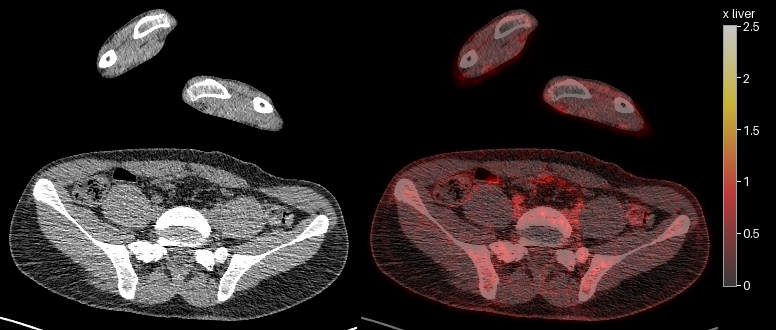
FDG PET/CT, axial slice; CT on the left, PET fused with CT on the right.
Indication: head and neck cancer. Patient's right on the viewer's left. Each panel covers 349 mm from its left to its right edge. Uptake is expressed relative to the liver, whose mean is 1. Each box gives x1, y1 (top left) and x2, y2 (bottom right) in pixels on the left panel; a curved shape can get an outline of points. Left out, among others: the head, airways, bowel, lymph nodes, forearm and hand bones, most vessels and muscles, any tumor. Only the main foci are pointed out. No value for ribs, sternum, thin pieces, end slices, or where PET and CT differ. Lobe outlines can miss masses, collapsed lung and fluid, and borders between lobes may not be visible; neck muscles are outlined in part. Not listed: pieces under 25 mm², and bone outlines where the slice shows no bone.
Pelvic level.
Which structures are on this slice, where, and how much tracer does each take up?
[{"structure": "right iliac artery", "location": "x1=151 y1=194 x2=163 y2=203"}, {"structure": "left iliac vein", "location": "x1=204 y1=209 x2=217 y2=225"}, {"structure": "right iliac vein", "location": "x1=150 y1=204 x2=161 y2=217"}, {"structure": "left deep back muscles", "location": "x1=184 y1=271 x2=215 y2=304", "uptake": "mean uptake 0.3 times the liver's"}, {"structure": "right deep back muscles", "location": "x1=139 y1=263 x2=175 y2=301", "uptake": "mean uptake 0.3 times the liver's"}, {"structure": "right gluteus maximus", "location": "x1=87 y1=278 x2=109 y2=290"}, {"structure": "left gluteus medius", "location": "outline 313,237 318,238 320,245 309,259 255,287 241,287 242,277 253,266", "uptake": "mean uptake 0.2 times the liver's"}, {"structure": "right gluteus medius", "location": "outline 37,206 52,209 101,252 113,266 115,274 112,279 97,276 45,236 37,220", "uptake": "mean uptake 0.2 times the liver's"}, {"structure": "left psoas", "location": "x1=216 y1=197 x2=261 y2=236", "uptake": "mean uptake 0.2 times the liver's"}, {"structure": "left iliacus", "location": "outline 302,221 306,221 306,225 289,239 249,253 239,250 245,241 268,232 294,228", "uptake": "mean uptake 0.2 times the liver's"}, {"structure": "right iliopsoas", "location": "x1=64 y1=184 x2=149 y2=240", "uptake": "mean uptake 0.2 times the liver's"}, {"structure": "left ilium", "location": "outline 319,215 328,218 325,232 265,256 240,275 224,300 218,299 221,278 235,254 258,255 280,246 302,233", "uptake": "mean uptake 0.6 times the liver's"}, {"structure": "right ilium", "location": "outline 41,178 53,184 68,212 93,235 111,245 125,247 136,275 132,298 120,293 117,272 108,255 68,218 35,198 34,187", "uptake": "mean uptake 0.5 times the liver's"}, {"structure": "sacrum", "location": "x1=128 y1=237 x2=180 y2=262 and x1=196 y1=248 x2=227 y2=264", "uptake": "mean uptake 0.6 times the liver's"}, {"structure": "vertebra", "location": "x1=156 y1=208 x2=209 y2=236", "uptake": "mean uptake 0.6 times the liver's"}]